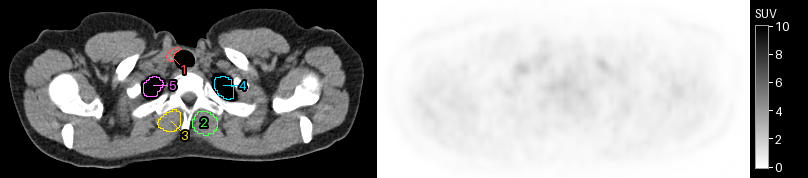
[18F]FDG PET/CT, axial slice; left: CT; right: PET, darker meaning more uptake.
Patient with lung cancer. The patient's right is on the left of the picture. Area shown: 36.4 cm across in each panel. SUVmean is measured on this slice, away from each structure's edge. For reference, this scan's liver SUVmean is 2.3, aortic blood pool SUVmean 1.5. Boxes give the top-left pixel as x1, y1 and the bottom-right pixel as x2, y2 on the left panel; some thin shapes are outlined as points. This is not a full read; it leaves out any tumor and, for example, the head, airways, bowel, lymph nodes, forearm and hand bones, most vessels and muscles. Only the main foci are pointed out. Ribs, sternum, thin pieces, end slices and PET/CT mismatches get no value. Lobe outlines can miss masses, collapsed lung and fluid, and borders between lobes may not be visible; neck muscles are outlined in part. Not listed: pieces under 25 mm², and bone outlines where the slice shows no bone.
Level of the thoracic inlet.
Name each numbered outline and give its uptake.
1: right lobe of the thyroid
2: left paraspinal muscles, mean SUV 0.8
3: right paraspinal muscles, mean SUV 0.7
4: upper lobe of the left lung
5: upper lobe of the right lung
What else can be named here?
Left lobe of the thyroid: x1=193 y1=50 x2=203 y2=58
Left clavicle: x1=226 y1=49 x2=248 y2=71
Right clavicle: x1=117 y1=56 x2=136 y2=81
Left humerus: x1=297 y1=73 x2=321 y2=94
Right humerus: x1=48 y1=73 x2=79 y2=109; mean SUV 0.9
Left scapula: x1=273 y1=87 x2=318 y2=111 and x1=300 y1=116 x2=312 y2=141; mean SUV 0.9
Right scapula: x1=62 y1=97 x2=102 y2=117 and x1=61 y1=124 x2=73 y2=146; mean SUV 1.0
Vertebrae (parts of two levels): x1=172 y1=72 x2=202 y2=91 and x1=194 y1=89 x2=222 y2=113 and x1=157 y1=94 x2=183 y2=113 and x1=181 y1=112 x2=191 y2=131
Right ribs: x1=128 y1=85 x2=140 y2=96 and x1=134 y1=95 x2=168 y2=116
Left ribs: x1=234 y1=79 x2=247 y2=90 and outline 206,84 221,99 231,103 251,105 253,110 247,115 237,115 222,108 206,94